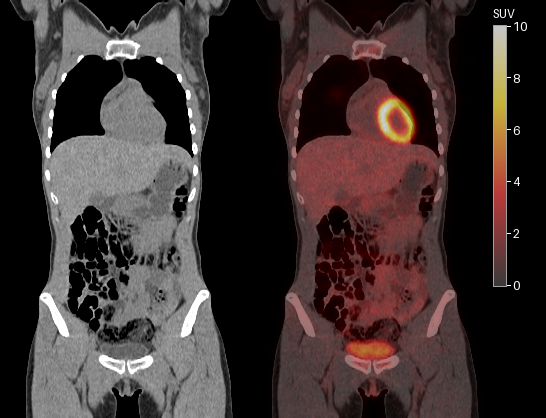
PET/CT with FDG, coronal slice; left: CT; right: fused PET/CT.
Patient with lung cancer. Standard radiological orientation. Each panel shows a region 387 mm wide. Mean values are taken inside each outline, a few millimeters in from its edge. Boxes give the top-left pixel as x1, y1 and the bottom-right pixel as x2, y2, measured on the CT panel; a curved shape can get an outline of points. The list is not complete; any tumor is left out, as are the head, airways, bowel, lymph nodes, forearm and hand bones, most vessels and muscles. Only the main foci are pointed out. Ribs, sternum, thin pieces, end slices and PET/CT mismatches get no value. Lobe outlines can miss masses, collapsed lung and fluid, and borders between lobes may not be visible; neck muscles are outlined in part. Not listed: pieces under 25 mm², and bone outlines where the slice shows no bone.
The plane lies in the front part of the trunk.
Anatomy and uptake:
- Urinary bladder: x1=101 y1=343 x2=146 y2=359; peak SUV 5.7 in this picture
- Gallbladder: x1=89 y1=191 x2=102 y2=205; SUVmean about 1.4, below the liver
- Liver: x1=50 y1=137 x2=187 y2=224; SUVmean about 1.8
- Left lower lobe: x1=164 y1=127 x2=192 y2=155; SUVmean about 0.5, well below the liver
- Right lower lobe: x1=50 y1=127 x2=92 y2=149; SUVmean about 0.4, well below the liver
- Right middle lobe: x1=53 y1=90 x2=105 y2=134; SUVmean about 0.4, well below the liver
- Left upper lobe: x1=124 y1=56 x2=188 y2=136; SUVmean about 0.6, well below the liver
- Right upper lobe: x1=59 y1=56 x2=121 y2=91; SUVmean about 0.4, well below the liver
- Pancreas: x1=117 y1=197 x2=137 y2=209
- Stomach: x1=136 y1=157 x2=187 y2=216; SUVmean about 1.0, below the liver
- Myocardium: outline 142,101 149,101 165,118 166,130 163,133 162,140 143,140 134,130 131,123 132,112 134,107; SUVmean about 9.3, well above the liver
- Right atrium: x1=99 y1=90 x2=114 y2=128; SUVmean about 1.1, below the liver
- Left ventricle: x1=138 y1=109 x2=162 y2=138; SUVmean about 3.5, above the liver
- Right ventricle: x1=108 y1=81 x2=147 y2=141; SUVmean about 1.6, similar to the liver
- Left external iliac or femoral artery: x1=155 y1=328 x2=160 y2=336
- Right external iliac or femoral artery: x1=89 y1=334 x2=93 y2=338
- Left external iliac or femoral vein: x1=155 y1=336 x2=161 y2=351
- Right external iliac or femoral vein: x1=89 y1=337 x2=95 y2=350
- Left gluteus medius: x1=199 y1=313 x2=215 y2=342; SUVmean about 0.5
- Left gluteus minimus: x1=194 y1=304 x2=205 y2=346; SUVmean about 0.6
- Right gluteus minimus: x1=44 y1=307 x2=53 y2=335
- Left iliopsoas: x1=161 y1=300 x2=193 y2=380; SUVmean about 0.7
- Right iliopsoas: x1=60 y1=309 x2=88 y2=378; SUVmean about 0.7
- Left ilium: outline 202,289 205,289 208,295 196,307 189,333 181,336 183,321 194,303 197,292; SUVmean about 1.5
- Left pubic bone: x1=127 y1=354 x2=152 y2=374; SUVmean about 1.9
- Right ilium: outline 42,292 50,294 53,305 58,309 67,328 67,336 59,333 59,328 54,323 49,307 40,299; SUVmean about 1.3
- Right pubic bone: x1=98 y1=354 x2=124 y2=374; SUVmean about 1.8
- Sternum: x1=106 y1=39 x2=136 y2=57
- Right ribs: x1=77 y1=56 x2=82 y2=61 and x1=61 y1=73 x2=65 y2=80 and x1=52 y1=90 x2=55 y2=98 and x1=49 y1=111 x2=52 y2=117 and x1=48 y1=127 x2=51 y2=136 and x1=45 y1=146 x2=49 y2=156 and x1=45 y1=169 x2=48 y2=179 and x1=51 y1=193 x2=55 y2=201
- Left ribs: x1=157 y1=58 x2=161 y2=63 and x1=177 y1=75 x2=180 y2=81 and x1=185 y1=90 x2=189 y2=98 and x1=188 y1=109 x2=191 y2=117 and x1=190 y1=124 x2=194 y2=132 and x1=192 y1=144 x2=196 y2=153 and x1=194 y1=165 x2=196 y2=173 and x1=188 y1=187 x2=195 y2=200